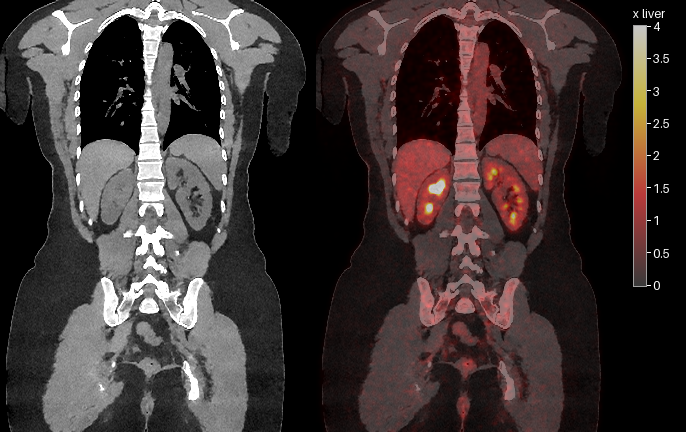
FDG PET/CT, coronal view; left: CT; right: fused PET/CT.
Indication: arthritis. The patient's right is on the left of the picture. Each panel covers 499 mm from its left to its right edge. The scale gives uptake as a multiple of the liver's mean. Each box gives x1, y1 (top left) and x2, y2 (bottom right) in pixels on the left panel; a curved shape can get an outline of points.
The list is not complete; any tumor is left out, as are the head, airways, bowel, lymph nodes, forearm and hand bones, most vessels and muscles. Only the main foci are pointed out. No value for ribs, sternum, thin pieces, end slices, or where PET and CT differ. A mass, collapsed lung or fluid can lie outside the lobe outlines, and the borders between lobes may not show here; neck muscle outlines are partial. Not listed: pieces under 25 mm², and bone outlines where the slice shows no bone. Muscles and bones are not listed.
The plane lies in the back part of the trunk.
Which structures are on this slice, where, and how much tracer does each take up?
The left kidney is at x1=166 y1=156 x2=211 y2=229, mean uptake 1.2 times the liver's. Right kidney, x1=101 y1=167 x2=132 y2=222, mean uptake 3.6 times the liver's. Liver, x1=80 y1=139 x2=132 y2=219, mean uptake on this slice 1.0 times the whole liver's mean. The left lower lobe is at x1=164 y1=79 x2=220 y2=148, mean uptake 0.2 times the liver's. The right lower lobe is at x1=79 y1=62 x2=143 y2=151, mean uptake 0.2 times the liver's. Left upper lobe x1=163 y1=20 x2=219 y2=90: mean uptake 0.2 times the liver's. The right upper lobe is at x1=81 y1=14 x2=141 y2=76, mean uptake 0.2 times the liver's. Spleen, x1=169 y1=134 x2=221 y2=189, mean uptake 0.8 times the liver's. Aorta x1=157 y1=42 x2=173 y2=134: mean uptake 0.8 times the liver's. The pulmonary artery is at x1=174 y1=65 x2=184 y2=79.
Increased uptake in or close to the left kidney lies at x1=172 y1=169 x2=181 y2=179, x1=194 y1=212 x2=199 y2=224 and x1=197 y1=186 x2=202 y2=191; brightest of these: peak over 4 x liver, where the scale ends. Increased uptake in or close to the right kidney lies at x1=108 y1=202 x2=116 y2=214 and x1=112 y1=179 x2=129 y2=195; brightest of these: peak over 4 x liver, where the scale ends.